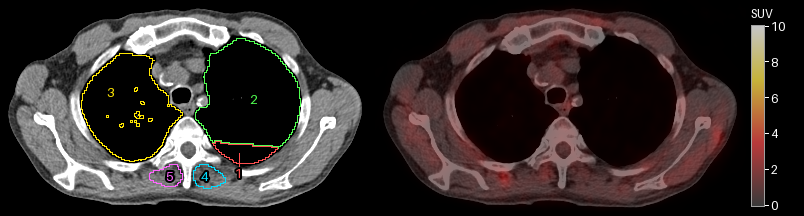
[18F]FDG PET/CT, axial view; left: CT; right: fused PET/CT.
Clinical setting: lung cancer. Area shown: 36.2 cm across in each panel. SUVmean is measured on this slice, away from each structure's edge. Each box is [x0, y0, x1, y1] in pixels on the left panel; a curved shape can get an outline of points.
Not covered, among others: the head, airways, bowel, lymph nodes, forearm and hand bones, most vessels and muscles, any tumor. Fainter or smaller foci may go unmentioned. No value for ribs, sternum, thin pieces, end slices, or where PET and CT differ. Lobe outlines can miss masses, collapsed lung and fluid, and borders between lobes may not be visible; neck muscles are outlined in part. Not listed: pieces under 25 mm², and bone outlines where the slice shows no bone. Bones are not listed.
The slice passes through the chest.
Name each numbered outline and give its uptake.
1: left lower lobe, SUVmean 0.3
2: left upper lobe, SUVmean 0.2
3: right upper lobe, SUVmean 0.3
4: left deep back muscles, SUVmean 0.9
5: right deep back muscles, SUVmean 1.3
Focal uptake in the chest, right of the midline, next to a right rib, at [126, 173, 131, 180]: peak SUV 2.8 in this picture.